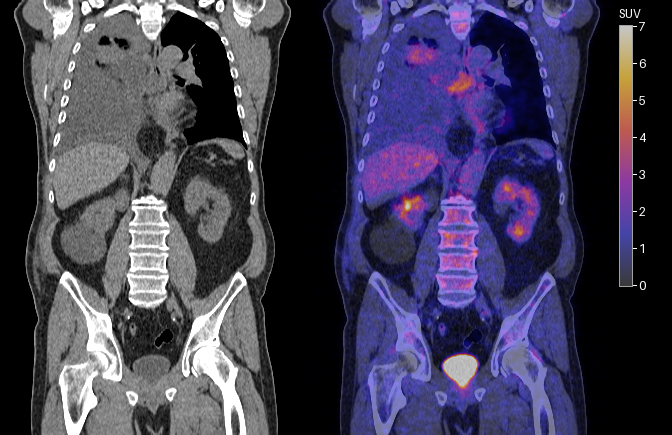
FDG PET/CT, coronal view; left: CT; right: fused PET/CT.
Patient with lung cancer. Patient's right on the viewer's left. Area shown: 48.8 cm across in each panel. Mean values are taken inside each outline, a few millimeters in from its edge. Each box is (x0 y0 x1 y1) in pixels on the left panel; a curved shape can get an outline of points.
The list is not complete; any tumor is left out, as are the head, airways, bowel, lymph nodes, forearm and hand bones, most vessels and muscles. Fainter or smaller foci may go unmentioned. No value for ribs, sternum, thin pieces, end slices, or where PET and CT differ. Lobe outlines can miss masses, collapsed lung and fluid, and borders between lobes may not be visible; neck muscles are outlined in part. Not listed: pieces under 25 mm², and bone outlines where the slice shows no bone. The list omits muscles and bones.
The plane lies in the middle of the trunk.
| Structure | Location | Uptake |
|---|---|---|
| right adrenal gland | (120 172 128 179) | - |
| urinary bladder | (133 354 169 383) | peak above SUV 7, the top of the scale |
| left kidney | (184 176 230 241) | SUVmean 2.7, similar to the liver |
| right kidney | (76 199 114 248) | SUVmean 1.8, below the liver |
| liver | (53 142 128 209) | SUVmean 2.4 |
| left upper lobe | (161 13 233 96) | SUVmean 0.5, well below the liver |
| spleen | (209 139 244 158) and (196 142 203 145) | SUVmean 1.5, below the liver |
| left atrium | (157 99 170 113) | - |
| aorta | (150 150 175 192) and (161 47 182 74) | SUVmean 1.8, below the liver |
| left iliac vein | (167 298 181 316) | - |
| portal and splenic vein | (210 156 215 158) | - |
| pulmonary artery | (176 64 193 76) | SUVmean 1.4, below the liver |
Increased uptake in or close to the left kidney lies at (195 186 201 190) and (205 227 212 235); brightest of these: peak SUV 5.2 in this picture. Increased uptake in or close to the right kidney lies at (92 197 109 216); peak above SUV 7, the top of the scale.
There is a focus of increased uptake in the spine (peak SUV 4.8 in this picture), at (135 234 140 237). Focal uptake in the chest, near the midline, at (138 73 162 91): peak SUV 4.7 in this picture. A focus of increased uptake lies in the chest, right of the midline, at (101 51 109 61); peak SUV 3.7 in this picture. Focal uptake in the chest, right of the midline, at (117 54 121 57): peak SUV 3.7 in this picture.